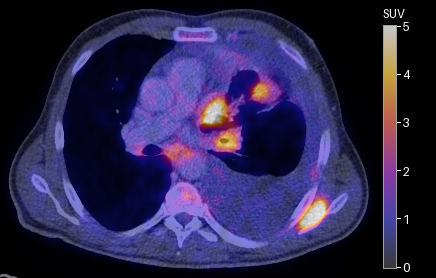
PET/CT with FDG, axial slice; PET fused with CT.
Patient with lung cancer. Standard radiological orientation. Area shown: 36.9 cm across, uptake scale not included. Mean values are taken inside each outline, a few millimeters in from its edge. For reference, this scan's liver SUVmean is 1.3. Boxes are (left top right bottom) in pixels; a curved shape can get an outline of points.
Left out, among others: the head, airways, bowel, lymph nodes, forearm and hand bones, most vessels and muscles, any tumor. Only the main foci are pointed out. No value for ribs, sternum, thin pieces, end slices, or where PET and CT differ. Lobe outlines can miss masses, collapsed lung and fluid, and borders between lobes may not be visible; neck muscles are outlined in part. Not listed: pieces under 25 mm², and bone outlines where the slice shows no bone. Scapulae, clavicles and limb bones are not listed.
Thoracic level.
Structures:
- Left lower lobe: (216 128 286 174); SUVmean about 0.4, well below the liver
- Right lower lobe: (87 155 169 228); SUVmean about 0.5, well below the liver
- Left upper lobe: (221 71 309 175) and (202 126 215 130); SUVmean about 0.6, below the liver
- Right upper lobe: (64 37 174 207); SUVmean about 0.3, well below the liver
- Aorta: (141 77 172 110) and (178 152 206 179); SUVmean about 1.3, similar to the liver
- Pulmonary artery: outline 184,58 197,60 203,74 194,105 166,136 149,144 133,144 131,131 148,118 166,111 176,101 176,89 170,74 173,66; SUVmean about 1.1, below the liver
- Left deep back muscles: (185 234 224 256); SUVmean about 0.7
- Right deep back muscles: (141 232 175 253); SUVmean about 0.6
- Sternum: (174 27 215 41)
- Vertebrae (parts of two levels): (166 184 196 213) and (186 196 201 215) and (166 217 179 226) and (186 219 199 227) and (165 223 191 245) and (202 233 216 239); SUVmean about 1.8
- Right ribs: (73 52 90 74) and (56 123 63 150) and (65 183 83 216) and (128 205 167 234)
- Left ribs: (281 41 306 68) and (318 132 329 165) and outline 313,189 315,191 311,202 298,221 290,227 293,221 293,212 302,201 302,198 and outline 204,206 211,217 235,237 258,245 239,245 225,241 201,217 200,212
There is a focus of increased uptake in the chest, left of the midline, next to the left upper lobe and the left lower lobe (peak over SUV 5, where the scale ends), at (199 96 237 150). There is a focus of increased uptake in the chest, left of the midline, next to a left rib (peak over SUV 5, where the scale ends), at (297 197 328 230). There is a focus of increased uptake in the chest, left of the midline, next to the left upper lobe (peak SUV 4.3 in this picture), at (251 82 269 99). A focus of increased uptake lies in the chest, near the midline, next to the right lower lobe and the aorta, at (165 145 186 159); peak SUV 3.0 in this picture.